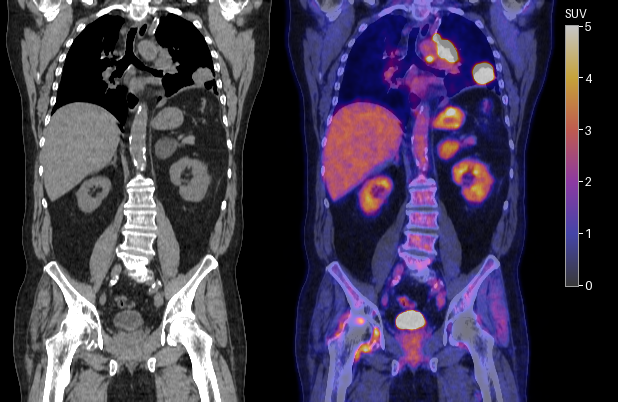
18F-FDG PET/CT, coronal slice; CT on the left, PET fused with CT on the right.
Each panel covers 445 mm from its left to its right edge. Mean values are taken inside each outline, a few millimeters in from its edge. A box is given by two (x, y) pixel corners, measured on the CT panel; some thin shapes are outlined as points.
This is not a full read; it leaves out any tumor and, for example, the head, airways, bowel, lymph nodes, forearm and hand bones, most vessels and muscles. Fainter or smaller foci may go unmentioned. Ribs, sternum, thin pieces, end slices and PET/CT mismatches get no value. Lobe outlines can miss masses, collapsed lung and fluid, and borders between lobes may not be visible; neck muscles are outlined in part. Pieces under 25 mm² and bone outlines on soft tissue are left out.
The plane lies in the middle of the trunk.
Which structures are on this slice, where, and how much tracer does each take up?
Right adrenal at (109, 153)-(116, 168). The bladder is at (113, 311)-(142, 329), peak above the display maximum of SUV 5. The left kidney is at (169, 158)-(210, 203), mean SUV 3.3. Right kidney (76, 177)-(109, 213): mean SUV 3.3. The liver is at (41, 102)-(119, 201), mean SUV 2.7. Lower lobe of the left lung at (162, 79)-(183, 96). The lower lobe of the right lung is at (52, 74)-(126, 124), mean SUV 0.7. Middle lobe of the right lung at (62, 68)-(101, 76). The upper lobe of the left lung is at (155, 14)-(215, 92), mean SUV 0.8 away from the foci. Upper lobe of the right lung, (63, 14)-(122, 69), mean SUV 0.8. Pancreas at (182, 135)-(194, 143). The stomach with its contents is at (151, 107)-(183, 131), mean SUV 3.7; in or next to it: peak above the display maximum of SUV 5. Left atrium: (132, 83)-(139, 89). The aorta is at (129, 105)-(146, 168) and (138, 40)-(154, 59), mean SUV 2.3 away from the focus. The left iliac artery is at (155, 279)-(160, 287). The right iliac artery is at (109, 276)-(117, 283). Left iliac vein (154, 291)-(162, 306) and (145, 270)-(153, 285): mean SUV 2.1. Right iliac vein, (111, 263)-(120, 276) and (99, 293)-(105, 303), mean SUV 1.8. Portal or splenic vein at (177, 135)-(182, 139). The pulmonary artery is at (154, 56)-(168, 67), mean SUV 2.3. The left gluteus medius is at (206, 270)-(223, 327), mean SUV 1.5. Right gluteus medius, (29, 276)-(48, 340), mean SUV 0.7. Left gluteus minimus (193, 281)-(209, 329): mean SUV 1.1. Right gluteus minimus, (46, 281)-(64, 333), mean SUV 0.9. Left iliopsoas muscle, outline (159, 209) (163, 212) (175, 240) (176, 275) (183, 274) (199, 260) (201, 262) (195, 275) (172, 296) (166, 296) (165, 294) (163, 279) (158, 266) (157, 233) (159, 228) (155, 218), mean SUV 0.6. Right iliopsoas muscle outline (119, 205) (122, 214) (119, 238) (103, 280) (95, 291) (92, 301) (88, 301) (66, 280) (65, 274) (80, 283) (87, 284) (90, 282) (91, 260) (94, 249) (102, 233) (115, 217): mean SUV 0.5. Left iliac bone and acetabulum, outline (207, 255) (212, 256) (217, 264) (214, 269) (211, 269) (202, 277) (195, 288) (189, 307) (194, 317) (192, 320) (186, 320) (185, 318) (176, 320) (167, 330) (167, 333) (175, 341) (175, 345) (169, 345) (166, 341) (162, 345) (160, 339) (168, 302) (195, 275), mean SUV 1.2. The left ischiopubic ramus is at (146, 356)-(154, 371), mean SUV 1.0. The right iliac bone and acetabulum are at outline (49, 262) (56, 263) (65, 280) (81, 297) (93, 305) (100, 327) (101, 348) (97, 345) (94, 347) (94, 344) (97, 343) (97, 337) (89, 326) (66, 318) (68, 305) (62, 290) (43, 269), mean SUV 1.2. Right ischiopubic ramus at (109, 360)-(116, 375). Left clavicle at (187, 0)-(195, 3). The right clavicle is at (82, 0)-(91, 4). Left femur, (169, 318)-(220, 401), mean SUV 0.5. The right femur is at (43, 318)-(89, 401), mean SUV 0.8. Left humerus (218, 0)-(247, 15): mean SUV 0.4. Right humerus (33, 0)-(60, 11): mean SUV 0.3. The left scapula is at (221, 11)-(233, 20) and (209, 0)-(213, 1). Right scapula at (44, 9)-(58, 20) and (66, 0)-(71, 4). Vertebrae (parts of 7 levels) (131, 0)-(149, 6) and (154, 0)-(161, 3) and (129, 5)-(147, 20) and (127, 176)-(151, 185) and (124, 188)-(154, 206) and (124, 211)-(155, 229) and (120, 232)-(154, 252) and (117, 253)-(147, 275): mean SUV 1.9. The right ribs are at outline (113, 5) (126, 5) (127, 10) (122, 10) (121, 8) (118, 8) (116, 6) (100, 17) (96, 17) (96, 14) (99, 11) (105, 9) (106, 7) (112, 7) and (76, 25)-(83, 31) and (66, 40)-(71, 46) and (59, 54)-(64, 62) and (55, 68)-(60, 76) and (52, 83)-(56, 90) and (50, 97)-(54, 104) and (45, 116)-(48, 125) and (40, 137)-(43, 146) and (39, 167)-(41, 175) and (42, 198)-(46, 206). Left ribs: (150, 9)-(154, 11) and (168, 9)-(180, 15) and (193, 21)-(200, 27) and (205, 37)-(211, 43) and (212, 51)-(216, 57) and (214, 65)-(218, 71) and (217, 81)-(221, 89) and (220, 95)-(225, 104) and (223, 116)-(226, 125) and (227, 140)-(231, 148) and (227, 169)-(230, 176) and (221, 202)-(225, 208).
Increased uptake in or close to the left kidney lies at (176, 167)-(184, 173), (190, 186)-(195, 189) and (191, 170)-(195, 173); highest among them: SUV up to 4.7 here. Increased uptake in or close to the right kidney lies at (84, 197)-(87, 201) and (100, 181)-(104, 185); highest among them: SUV up to 4.3 here.
There is a focus of increased uptake at the edge of the upper lobe of the left lung (peak above the display maximum of SUV 5), at (150, 33)-(176, 62). Focal uptake in the upper lobe of the left lung, at (190, 63)-(211, 83): peak above the display maximum of SUV 5. Focal uptake at the edge of the aorta, at (144, 56)-(150, 60): peak above the display maximum of SUV 5.
There is also increased uptake at (79, 346)-(86, 352) (peak above the display maximum of SUV 5).